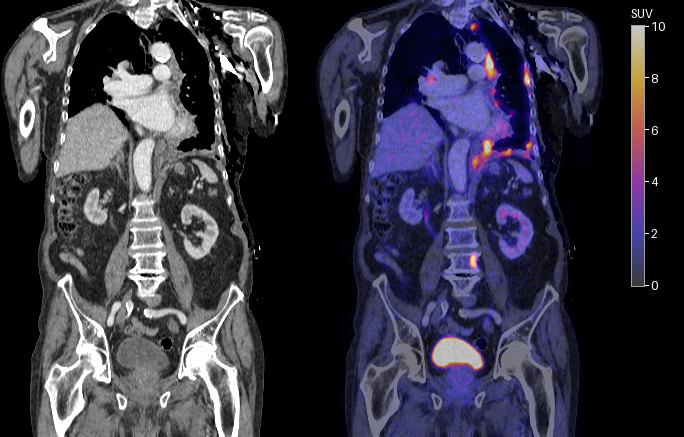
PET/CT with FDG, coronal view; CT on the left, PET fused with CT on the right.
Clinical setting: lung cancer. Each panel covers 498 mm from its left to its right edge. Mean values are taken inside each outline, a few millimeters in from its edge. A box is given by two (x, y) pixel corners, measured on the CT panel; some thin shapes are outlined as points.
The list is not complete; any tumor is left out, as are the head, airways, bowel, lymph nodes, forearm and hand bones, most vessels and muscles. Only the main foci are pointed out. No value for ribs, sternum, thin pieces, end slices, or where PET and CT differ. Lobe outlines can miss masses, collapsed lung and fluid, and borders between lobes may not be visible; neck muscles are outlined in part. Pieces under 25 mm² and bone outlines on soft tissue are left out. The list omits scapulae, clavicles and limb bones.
The plane lies in the middle of the trunk.
Anatomy and uptake:
- Left adrenal gland: (169, 188)-(172, 194)
- Right adrenal gland: (110, 152)-(123, 177)
- Left kidney: (180, 204)-(217, 258); SUVmean 2.8, above the liver
- Right kidney: (84, 189)-(106, 224); SUVmean 2.0, similar to the liver
- Liver: (57, 105)-(127, 177); SUVmean 2.1
- Left lower lobe: (178, 114)-(213, 149); SUVmean 0.8, well below the liver
- Right lower lobe: (111, 107)-(124, 121) and (75, 105)-(88, 113)
- Right middle lobe: (68, 84)-(110, 115); SUVmean 0.8, well below the liver
- Left upper lobe: (157, 21)-(213, 115); SUVmean 0.6, well below the liver
- Right upper lobe: (70, 13)-(137, 85); SUVmean 0.6, well below the liver
- Pancreas: (210, 193)-(212, 196)
- Spleen: (192, 159)-(217, 183); SUVmean 2.1, similar to the liver
- Stomach: (176, 165)-(183, 172)
- Myocardium: (167, 109)-(195, 140); SUVmean 3.1, above the liver
- Left atrium: (129, 92)-(175, 130); SUVmean 1.9, similar to the liver
- Left ventricle: (170, 118)-(179, 130)
- Aorta: (133, 139)-(154, 192) and (150, 43)-(169, 59); SUVmean 1.8, similar to the liver
- Left iliac or femoral artery: (144, 308)-(185, 323); SUVmean 1.0, below the liver
- Right iliac or femoral artery: (107, 302)-(120, 325)
- Left iliac or femoral vein: (147, 294)-(160, 307) and (172, 321)-(179, 333)
- Right iliac or femoral vein: (115, 291)-(130, 323); SUVmean 1.1, below the liver
- Inferior vena cava: (135, 128)-(142, 134)
- Portal and splenic vein: (197, 184)-(201, 188)
- Pulmonary artery: (110, 73)-(151, 95) and (153, 64)-(169, 80); SUVmean 1.6, below the liver
- Left gluteus medius: (233, 304)-(249, 355); SUVmean 0.8
- Right gluteus medius: (42, 291)-(66, 365); SUVmean 0.9
- Left gluteus minimus: (219, 311)-(233, 359); SUVmean 0.8
- Right gluteus minimus: outline (68, 308) (73, 311) (78, 321) (78, 337) (73, 352) (61, 361) (56, 361) (56, 358) (64, 350) (68, 342) (68, 334) (70, 333); SUVmean 0.8
- Left iliopsoas: outline (164, 229) (167, 229) (190, 279) (191, 309) (213, 308) (221, 294) (224, 291) (228, 291) (223, 307) (214, 316) (198, 323) (195, 327) (188, 327) (188, 313) (182, 307) (174, 290) (166, 256) (168, 246) (164, 239); SUVmean 0.8
- Right psoas: (105, 229)-(128, 301); SUVmean 0.8
- Right iliopsoas: (74, 293)-(107, 323); SUVmean 0.7
- Left hip bone: outline (232, 283) (242, 293) (242, 299) (229, 308) (224, 315) (213, 339) (215, 345) (213, 352) (197, 350) (192, 353) (187, 365) (193, 378) (188, 376) (178, 378) (184, 339) (196, 326) (205, 323) (208, 319) (212, 319) (224, 307) and (159, 390)-(169, 408); SUVmean 0.6
- Right hip bone: outline (65, 274) (70, 276) (70, 292) (75, 305) (102, 328) (108, 353) (109, 382) (103, 382) (95, 378) (94, 373) (98, 368) (95, 356) (89, 352) (79, 353) (76, 348) (80, 338) (80, 324) (65, 297) (62, 287) (57, 286) (59, 279) (63, 278) and (117, 394)-(126, 410); SUVmean 0.4
- Vertebrae (parts of six levels): (117, 0)-(137, 5) and (135, 0)-(171, 16) and (134, 17)-(151, 27) and (131, 201)-(156, 220) and (131, 227)-(162, 247) and (130, 251)-(165, 273) and (129, 276)-(163, 295); SUVmean 1.5 away from the focus
- Right ribs: (128, 11)-(132, 18) and (86, 24)-(94, 33) and (73, 45)-(78, 55) and (68, 68)-(71, 76) and (65, 84)-(69, 93) and (63, 98)-(67, 104) and (62, 113)-(67, 121) and (60, 133)-(64, 143) and (53, 161)-(57, 172) and (51, 195)-(52, 202)
- Left ribs: outline (169, 4) (173, 4) (174, 6) (176, 4) (181, 16) (183, 17) (187, 25) (184, 25) (180, 22) (180, 19) (174, 11) (170, 10) (167, 7) and (197, 39)-(205, 46) and (210, 62)-(213, 68) and (213, 79)-(217, 87) and (214, 94)-(218, 100) and (215, 109)-(219, 117) and (215, 124)-(220, 134) and (218, 144)-(222, 157) and (223, 171)-(226, 179) and (227, 197)-(230, 205)
Increased uptake in or close to the left kidney lies at (186, 210)-(190, 217) and (198, 214)-(200, 217); brightest of these: peak SUV 4.6 in this picture.
A focus of increased uptake lies in the chest, left of the midline, next to the left upper lobe and the pulmonary artery, at (168, 49)-(184, 80); peak above SUV 10, the top of the scale. There is a focus of increased uptake in the left lung field, in or next to the left upper lobe (peak above SUV 10, the top of the scale), at (207, 64)-(216, 87). There is a focus of increased uptake in the chest, left of the midline, next to the left lower lobe (peak above SUV 10, the top of the scale), at (167, 146)-(199, 155). A focus of increased uptake lies in the spine, at (154, 253)-(160, 267); peak SUV 9.3 in this picture. A focus of increased uptake lies in the chest, left of the midline, next to the left upper lobe, at (154, 23)-(164, 31); peak SUV 8.1 in this picture. A focus of increased uptake lies in the chest, left of the midline, next to the left lower lobe, at (206, 137)-(217, 157); peak SUV 8.0 in this picture.
Further areas of uptake in the abdomen or pelvis: (116, 336)-(168, 370); peak above SUV 10, the top of the scale.